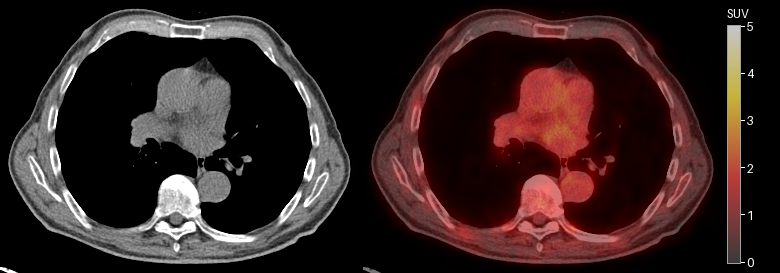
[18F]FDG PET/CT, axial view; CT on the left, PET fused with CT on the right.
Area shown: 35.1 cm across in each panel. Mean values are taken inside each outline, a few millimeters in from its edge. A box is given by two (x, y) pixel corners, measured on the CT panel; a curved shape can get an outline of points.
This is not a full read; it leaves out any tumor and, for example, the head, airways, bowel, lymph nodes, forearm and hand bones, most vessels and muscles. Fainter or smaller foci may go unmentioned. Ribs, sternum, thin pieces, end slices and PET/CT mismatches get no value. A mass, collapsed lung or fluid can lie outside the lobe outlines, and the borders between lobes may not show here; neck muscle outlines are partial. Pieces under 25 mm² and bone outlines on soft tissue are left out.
The slice passes through the chest.
Structures:
- Left lower lobe: (202, 127)-(310, 232) and (205, 149)-(239, 172); SUVmean 0.4
- Right lower lobe: (56, 130)-(196, 226); SUVmean 0.4
- Right middle lobe: (82, 102)-(152, 137)
- Left upper lobe: (203, 39)-(307, 155); SUVmean 0.3
- Right upper lobe: (57, 32)-(204, 129); SUVmean 0.2
- Left atrium: (183, 129)-(207, 148)
- Aorta: (159, 70)-(196, 111) and (197, 170)-(230, 203); SUVmean 1.8
- Pulmonary artery: (199, 78)-(230, 112) and (143, 127)-(161, 137); SUVmean 1.8
- Left deep back muscles: (182, 235)-(221, 252); SUVmean 1.2
- Right deep back muscles: (142, 235)-(170, 249); SUVmean 1.1
- Left scapula: (304, 173)-(327, 205)
- Right scapula: outline (30, 157) (38, 165) (48, 187) (60, 200) (37, 181) (30, 167)
- Sternum: (170, 23)-(206, 37)
- Vertebrae (parts of three levels): (157, 175)-(198, 217) and (185, 222)-(193, 225) and (156, 224)-(195, 238) and (174, 242)-(178, 251); SUVmean 1.8
- Right ribs: (89, 38)-(102, 52) and (60, 65)-(75, 92) and (48, 107)-(56, 131) and (51, 149)-(61, 175) and (65, 192)-(90, 228) and (139, 210)-(159, 230)
- Left ribs: (265, 48)-(276, 64) and (296, 81)-(310, 106) and (310, 125)-(318, 146) and (303, 159)-(313, 180) and (279, 193)-(299, 225) and outline (198, 209) (200, 219) (207, 227) (231, 235) (252, 238) (241, 241) (213, 238) (196, 223) (195, 213)